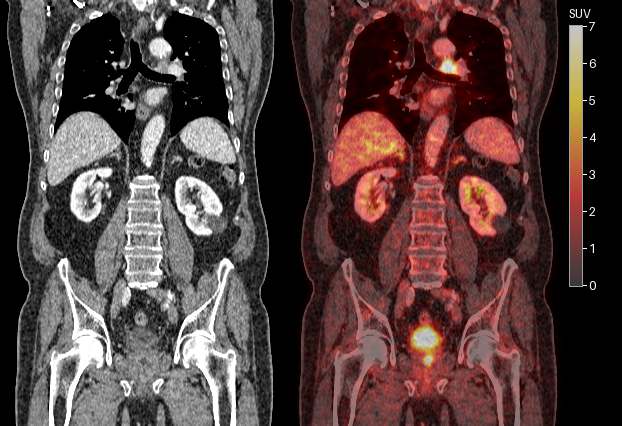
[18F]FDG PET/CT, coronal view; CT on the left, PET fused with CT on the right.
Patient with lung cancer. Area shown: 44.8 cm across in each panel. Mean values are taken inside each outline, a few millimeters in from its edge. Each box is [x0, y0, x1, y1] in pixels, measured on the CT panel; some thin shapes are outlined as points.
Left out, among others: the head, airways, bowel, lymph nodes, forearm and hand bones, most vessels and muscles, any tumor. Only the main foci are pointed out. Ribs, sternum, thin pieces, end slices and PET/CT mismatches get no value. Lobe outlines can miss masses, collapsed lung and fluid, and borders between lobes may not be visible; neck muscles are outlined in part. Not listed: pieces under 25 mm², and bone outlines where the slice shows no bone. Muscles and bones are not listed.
The plane lies in the middle of the trunk.
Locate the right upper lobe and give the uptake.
At [63, 15, 122, 83]; SUVmean 0.6, well below the liver.
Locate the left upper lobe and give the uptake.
At [164, 13, 222, 89]; SUVmean 0.5, well below the liver.
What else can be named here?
Right adrenal gland: [109, 146, 119, 159]
Left iliac artery: [169, 293, 173, 297]
Urinary bladder: [125, 328, 157, 348]; peak above SUV 7, the top of the scale
Left iliac vein: outline 154,287 163,289 167,299 173,302 176,308 176,320 174,322 169,320 168,300 148,294 147,291; SUVmean 1.7, below the liver
Left atrium: [147, 92, 156, 102]
Pulmonary artery: [160, 64, 182, 74]; overlapped by the focus
Left lower lobe: [171, 84, 228, 134]; SUVmean 0.7, well below the liver
Right iliac artery: [123, 291, 127, 297]
Liver: [47, 113, 119, 185]; SUVmean 3.0
Spleen: [180, 118, 234, 162]; SUVmean 2.4, below the liver
Right lower lobe: [54, 83, 133, 142]; SUVmean 0.6, well below the liver
Right kidney: [70, 167, 111, 222]; SUVmean 2.8, similar to the liver
Left kidney: [175, 175, 221, 234]; SUVmean 2.9, similar to the liver
Left adrenal gland: [171, 156, 181, 162]
Aorta: [140, 114, 163, 164] and [149, 39, 168, 55]; SUVmean 2.3, below the liver
Right iliac vein: [110, 280, 124, 316]; SUVmean 1.6, below the liver
Increased uptake in or close to the urinary bladder lies at [128, 327, 154, 365]; peak above SUV 7, the top of the scale. Increased uptake in or close to the left kidney lies at [181, 190, 185, 200] and [193, 186, 198, 192]; highest among them: peak SUV 5.6 in this picture.
A focus of increased uptake lies at the edge of the pulmonary artery, at [156, 58, 171, 72]; peak above SUV 7, the top of the scale.